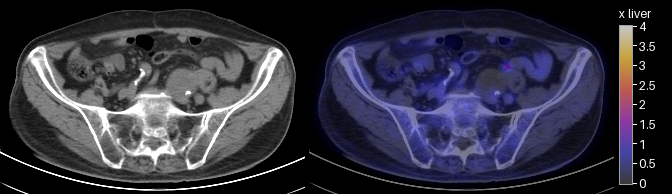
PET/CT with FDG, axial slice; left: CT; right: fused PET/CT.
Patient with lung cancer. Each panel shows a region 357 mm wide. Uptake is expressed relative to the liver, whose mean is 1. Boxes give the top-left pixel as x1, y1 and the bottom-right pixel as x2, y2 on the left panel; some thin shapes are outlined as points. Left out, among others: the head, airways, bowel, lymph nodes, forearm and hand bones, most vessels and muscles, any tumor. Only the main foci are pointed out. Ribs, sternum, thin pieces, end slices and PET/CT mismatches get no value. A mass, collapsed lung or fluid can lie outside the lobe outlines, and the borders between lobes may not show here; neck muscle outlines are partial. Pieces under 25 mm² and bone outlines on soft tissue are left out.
Pelvic level.
The left iliac artery is at x1=195 y1=95 x2=203 y2=102 and x1=185 y1=89 x2=191 y2=94. The right iliac artery is at x1=138 y1=61 x2=149 y2=78 and x1=131 y1=78 x2=139 y2=87. Left iliac vein at x1=167 y1=88 x2=189 y2=104. The right iliac vein is at x1=118 y1=88 x2=129 y2=98. Left deep back muscles x1=159 y1=156 x2=182 y2=171: mean uptake 0.5 times the liver's. Right deep back muscles x1=125 y1=157 x2=150 y2=172: mean uptake 0.5 times the liver's. The left gluteus maximus is at outline 244,141 244,144 235,153 219,160 213,159 222,151. Right gluteus maximus: outline 58,136 88,150 96,157 98,163 90,162 63,145 58,140. Left gluteus medius outline 279,74 287,77 288,84 275,112 232,143 215,150 214,145 219,135 231,119 257,102: mean uptake 0.3 times the liver's. Right gluteus medius, outline 27,77 53,102 87,128 92,137 92,147 87,147 62,132 39,113 26,94 24,80, mean uptake 0.3 times the liver's. Left gluteus minimus: x1=252 y1=90 x2=266 y2=102. Right gluteus minimus at x1=32 y1=71 x2=51 y2=95. Left iliacus outline 258,67 256,80 247,94 222,106 212,104 212,99 224,88 238,88 247,84: mean uptake 0.3 times the liver's. Left psoas x1=194 y1=70 x2=215 y2=92: mean uptake 0.3 times the liver's. Right iliopsoas x1=55 y1=73 x2=107 y2=105: mean uptake 0.3 times the liver's. The left ilium is at outline 272,48 279,50 281,55 267,84 256,96 226,118 203,163 188,168 186,155 204,125 205,113 232,105 246,96 255,85, mean uptake 0.5 times the liver's. Right ilium outline 40,46 45,50 47,64 64,95 80,104 103,109 101,113 105,125 122,158 119,168 112,167 103,160 83,115 59,99 43,82 28,57: mean uptake 0.6 times the liver's. Sacrum x1=103 y1=93 x2=205 y2=163: mean uptake 0.5 times the liver's.